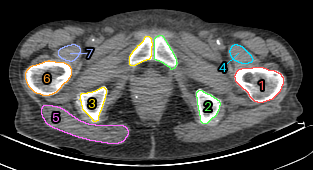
Axial CT, soft-tissue window.
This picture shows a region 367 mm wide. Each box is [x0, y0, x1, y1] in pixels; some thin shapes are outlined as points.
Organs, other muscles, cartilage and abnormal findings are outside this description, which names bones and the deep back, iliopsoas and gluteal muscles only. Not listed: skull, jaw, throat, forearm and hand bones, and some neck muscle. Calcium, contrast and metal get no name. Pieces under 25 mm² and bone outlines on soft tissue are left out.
The slice passes through the pelvis.
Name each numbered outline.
1: left femur
2: left hip bone
3: right hip bone
4: left iliopsoas
5: right gluteus maximus
6: right femur
7: right iliopsoas
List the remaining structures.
Left gluteus maximus: [176, 106, 272, 141]